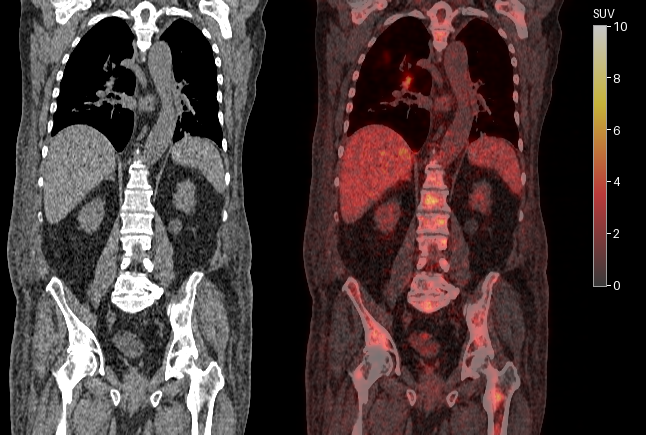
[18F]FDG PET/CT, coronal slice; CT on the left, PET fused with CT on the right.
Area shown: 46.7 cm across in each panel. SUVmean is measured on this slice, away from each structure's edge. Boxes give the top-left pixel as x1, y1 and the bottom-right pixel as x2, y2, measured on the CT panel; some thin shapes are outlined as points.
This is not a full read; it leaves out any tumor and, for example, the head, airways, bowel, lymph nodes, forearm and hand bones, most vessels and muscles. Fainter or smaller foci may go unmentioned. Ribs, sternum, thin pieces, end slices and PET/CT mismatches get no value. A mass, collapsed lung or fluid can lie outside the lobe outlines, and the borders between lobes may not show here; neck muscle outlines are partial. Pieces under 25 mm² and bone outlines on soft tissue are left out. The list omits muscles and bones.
The plane lies in the back part of the trunk.
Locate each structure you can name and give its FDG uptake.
[{"structure": "right adrenal", "location": "x1=104 y1=172 x2=114 y2=181"}, {"structure": "left kidney", "location": "x1=172 y1=180 x2=193 y2=213", "uptake": "mean SUV 1.8"}, {"structure": "right kidney", "location": "x1=77 y1=197 x2=103 y2=233", "uptake": "mean SUV 1.9"}, {"structure": "liver", "location": "x1=43 y1=126 x2=115 y2=222", "uptake": "mean SUV 3.0"}, {"structure": "lower lobe of the left lung", "location": "x1=173 y1=67 x2=221 y2=147", "uptake": "mean SUV 0.5"}, {"structure": "lower lobe of the right lung", "location": "x1=52 y1=81 x2=133 y2=151 and x1=119 y1=71 x2=134 y2=95 and x1=113 y1=96 x2=119 y2=98", "uptake": "mean SUV 0.5"}, {"structure": "upper lobe of the left lung", "location": "x1=160 y1=19 x2=215 y2=70", "uptake": "mean SUV 0.5"}, {"structure": "upper lobe of the right lung", "location": "x1=62 y1=17 x2=133 y2=80 and x1=125 y1=69 x2=128 y2=72", "uptake": "mean SUV 0.5"}, {"structure": "spleen", "location": "x1=171 y1=137 x2=225 y2=192", "uptake": "mean SUV 2.5"}, {"structure": "aorta", "location": "x1=143 y1=41 x2=176 y2=164", "uptake": "mean SUV 1.4"}]
A focus of increased uptake lies in the chest, right of the midline, at x1=110 y1=77 x2=114 y2=85; SUV up to 5.4 here.